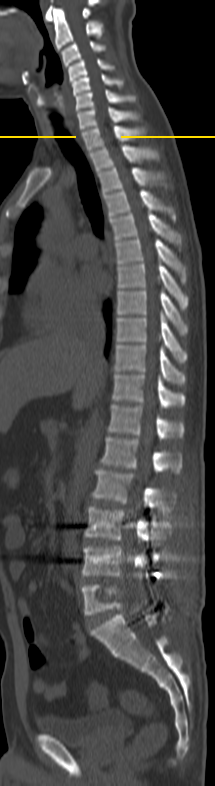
Sagittal CT along the spine; the yellow line, broken over the vertebra, marks the level of the next picture.
The line crosses the T1 vertebral body.
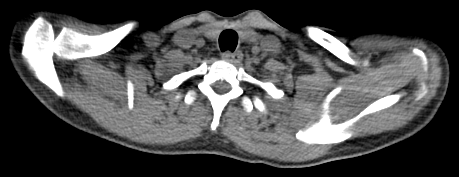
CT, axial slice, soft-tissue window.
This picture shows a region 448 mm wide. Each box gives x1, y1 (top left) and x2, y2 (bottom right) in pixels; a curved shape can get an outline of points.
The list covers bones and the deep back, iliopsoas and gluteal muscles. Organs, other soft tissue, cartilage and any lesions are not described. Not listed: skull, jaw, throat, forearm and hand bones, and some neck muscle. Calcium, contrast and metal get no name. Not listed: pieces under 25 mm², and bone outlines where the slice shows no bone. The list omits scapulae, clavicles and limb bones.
The T1 vertebra is at outline 216,61 228,63 235,69 241,93 226,101 212,130 212,103 198,85. Part of T2 at x1=242 y1=98 x2=251 y2=111 and x1=184 y1=92 x2=194 y2=103. Left 1st rib at x1=263 y1=84 x2=282 y2=97. Left 2nd rib: x1=254 y1=97 x2=265 y2=110. The right 1st rib is at outline 202,65 205,65 202,73 188,76 174,88 164,88 164,84 172,77 193,71. The left deep back muscles are at x1=223 y1=104 x2=254 y2=134. Right deep back muscles at x1=180 y1=98 x2=210 y2=128.